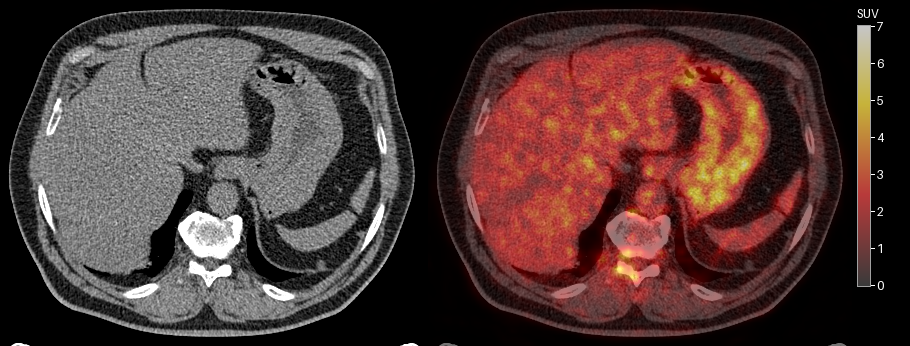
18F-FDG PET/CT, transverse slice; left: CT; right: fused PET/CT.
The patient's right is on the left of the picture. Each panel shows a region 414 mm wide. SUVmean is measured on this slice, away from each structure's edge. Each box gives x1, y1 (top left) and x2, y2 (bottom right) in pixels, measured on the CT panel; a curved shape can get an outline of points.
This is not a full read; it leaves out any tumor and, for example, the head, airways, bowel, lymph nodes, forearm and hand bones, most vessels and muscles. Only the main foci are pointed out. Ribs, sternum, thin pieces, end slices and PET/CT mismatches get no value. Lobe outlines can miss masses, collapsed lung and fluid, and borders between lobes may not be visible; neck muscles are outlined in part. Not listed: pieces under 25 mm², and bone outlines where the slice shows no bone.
Lower chest and upper abdomen.
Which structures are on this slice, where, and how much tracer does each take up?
Liver, x1=45 y1=37 x2=261 y2=272, SUVmean about 2.4. The left lower lobe is at outline 252,236 264,261 292,276 273,279 259,272 247,252. The right lower lobe is at outline 184,191 191,194 191,198 175,222 174,249 167,255 166,264 154,275 139,273 152,258 153,236 167,223. Spleen, x1=276 y1=210 x2=357 y2=250 and x1=350 y1=170 x2=374 y2=213, SUVmean about 2.0. Stomach x1=242 y1=60 x2=341 y2=216: SUVmean about 3.3; in or next to it: peak SUV 6.2 in this picture. Aorta, x1=207 y1=182 x2=238 y2=215, SUVmean about 2.4. The inferior vena cava is at x1=179 y1=154 x2=203 y2=172. Left deep back muscles, x1=213 y1=279 x2=272 y2=315, SUVmean about 1.1. Right deep back muscles x1=142 y1=277 x2=203 y2=315: SUVmean about 1.2. Vertebrae (parts of two levels) at outline 193,213 195,215 189,219 184,232 186,238 194,240 199,247 221,248 234,242 235,220 240,222 238,241 228,255 221,258 196,255 185,243 179,225 and x1=189 y1=213 x2=223 y2=224 and x1=227 y1=216 x2=241 y2=224 and outline 190,264 197,265 210,273 229,265 231,272 228,275 216,276 207,286 203,276 190,270. Right ribs: x1=47 y1=99 x2=61 y2=133 and x1=38 y1=185 x2=52 y2=227 and x1=124 y1=285 x2=155 y2=298. The left ribs are at x1=378 y1=123 x2=385 y2=152 and x1=362 y1=204 x2=383 y2=247 and x1=264 y1=285 x2=295 y2=300.
A focus of increased uptake lies at the edge of the spine, at x1=187 y1=266 x2=195 y2=273; peak SUV 5.3 in this picture. Focal uptake in the spine, at x1=201 y1=272 x2=208 y2=278: peak SUV 4.9 in this picture. Focal uptake at the edge of the spine, at x1=192 y1=251 x2=202 y2=257: peak SUV 4.6 in this picture. At the edge of a vertebra, degenerative change or muscle can take up FDG; infection, inflammation or a tumor can look the same.